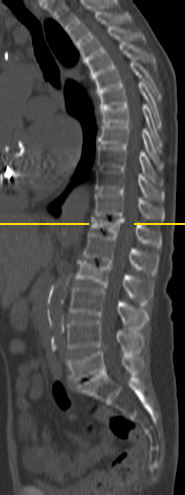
The yellow line on this side view shows where the following axial slice lies.
The line runs through the body of T12.
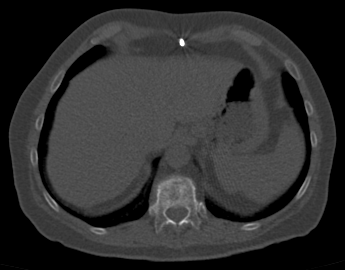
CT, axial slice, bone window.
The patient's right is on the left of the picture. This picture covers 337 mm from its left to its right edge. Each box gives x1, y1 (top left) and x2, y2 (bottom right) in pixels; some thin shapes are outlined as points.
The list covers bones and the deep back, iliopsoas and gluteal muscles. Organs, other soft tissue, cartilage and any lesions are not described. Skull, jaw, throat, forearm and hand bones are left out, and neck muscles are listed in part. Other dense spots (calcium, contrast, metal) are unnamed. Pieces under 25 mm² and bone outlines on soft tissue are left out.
| Structure | Location |
|---|---|
| T12 | x1=155 y1=176 x2=200 y2=232 |
| left paraspinal muscles | x1=184 y1=224 x2=240 y2=246 |
| right paraspinal muscles | x1=113 y1=225 x2=174 y2=246 |
| right ribs | x1=52 y1=70 x2=65 y2=90 and x1=36 y1=114 x2=43 y2=129 and x1=30 y1=148 x2=37 y2=164 and x1=43 y1=190 x2=57 y2=210 and x1=149 y1=206 x2=154 y2=215 and x1=90 y1=227 x2=105 y2=234 |
| left ribs | x1=287 y1=64 x2=299 y2=78 and x1=304 y1=101 x2=312 y2=113 and x1=310 y1=131 x2=316 y2=146 and x1=297 y1=176 x2=311 y2=198 and x1=198 y1=203 x2=206 y2=215 and x1=243 y1=222 x2=260 y2=229 |